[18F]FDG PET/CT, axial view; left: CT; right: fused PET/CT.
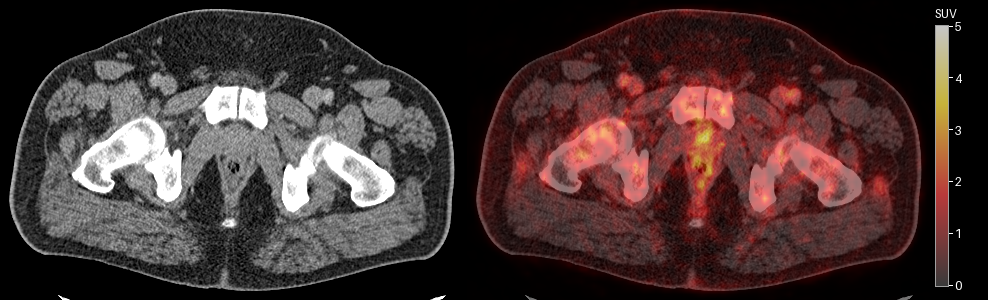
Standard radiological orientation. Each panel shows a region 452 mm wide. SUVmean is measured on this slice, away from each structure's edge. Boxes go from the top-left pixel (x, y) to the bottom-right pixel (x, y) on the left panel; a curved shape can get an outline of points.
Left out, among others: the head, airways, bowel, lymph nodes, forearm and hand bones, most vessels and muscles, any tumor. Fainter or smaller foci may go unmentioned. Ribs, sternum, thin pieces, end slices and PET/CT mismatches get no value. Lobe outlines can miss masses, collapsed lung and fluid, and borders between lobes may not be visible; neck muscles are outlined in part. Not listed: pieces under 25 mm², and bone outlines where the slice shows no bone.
The slice passes through the pelvis.
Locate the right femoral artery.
At (150, 74) to (161, 86).
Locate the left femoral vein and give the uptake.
At (304, 87) to (321, 106); SUVmean about 1.4.
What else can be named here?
Left ischium: (282, 157) to (313, 212); SUVmean about 1.4
Left femur: (305, 135) to (393, 206); SUVmean about 1.2
Right pubic bone: (204, 87) to (236, 124); SUVmean about 1.9
Right iliopsoas: (111, 82) to (144, 118); SUVmean about 0.8
Right ischium: (147, 150) to (181, 201); SUVmean about 1.5
Coccyx or lowest sacrum: (224, 219) to (233, 226)
Left gluteus maximus: (254, 197) to (418, 270); SUVmean about 0.5
Left pubic bone: (239, 88) to (267, 129); SUVmean about 1.9
Right femoral vein: (160, 76) to (176, 93); SUVmean about 1.6
Left iliopsoas: (337, 105) to (364, 144); SUVmean about 0.7
Right gluteus maximus: (43, 184) to (198, 261); SUVmean about 0.4
Right femur: (73, 117) to (164, 192); SUVmean about 1.4
Left femoral artery: (324, 90) to (332, 101)